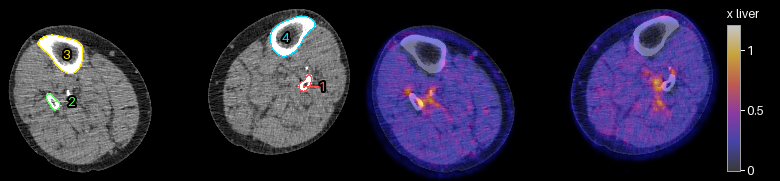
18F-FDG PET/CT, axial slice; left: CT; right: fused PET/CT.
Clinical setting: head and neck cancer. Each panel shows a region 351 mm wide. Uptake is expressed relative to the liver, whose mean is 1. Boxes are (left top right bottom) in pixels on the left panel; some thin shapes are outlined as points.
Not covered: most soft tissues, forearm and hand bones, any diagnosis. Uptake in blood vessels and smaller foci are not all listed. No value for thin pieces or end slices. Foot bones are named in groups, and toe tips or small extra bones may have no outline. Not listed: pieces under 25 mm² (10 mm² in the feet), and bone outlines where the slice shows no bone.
The slice passes through the lower legs.
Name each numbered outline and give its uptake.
1: left fibula
2: right fibula
3: right tibia, mean uptake 0.1 times the liver's
4: left tibia, mean uptake 0.1 times the liver's
There is a focus of increased uptake at the edge of the right fibula (peak uptake 1.0 times the liver's mean), at (55 100 60 105). Blood vessels and other physiologic uptake can look like this, as can disease.